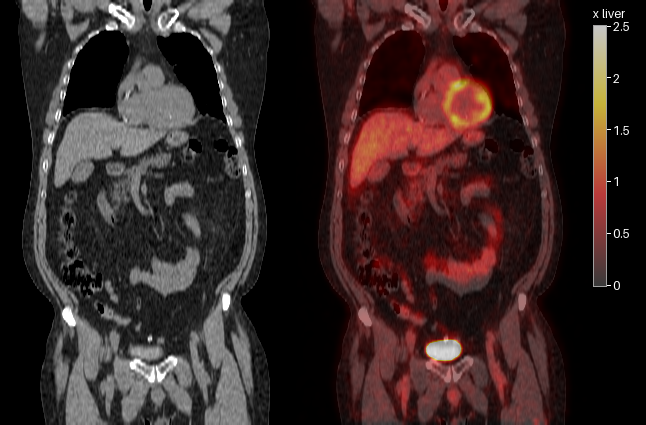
18F-FDG PET/CT, coronal view; CT on the left, PET fused with CT on the right.
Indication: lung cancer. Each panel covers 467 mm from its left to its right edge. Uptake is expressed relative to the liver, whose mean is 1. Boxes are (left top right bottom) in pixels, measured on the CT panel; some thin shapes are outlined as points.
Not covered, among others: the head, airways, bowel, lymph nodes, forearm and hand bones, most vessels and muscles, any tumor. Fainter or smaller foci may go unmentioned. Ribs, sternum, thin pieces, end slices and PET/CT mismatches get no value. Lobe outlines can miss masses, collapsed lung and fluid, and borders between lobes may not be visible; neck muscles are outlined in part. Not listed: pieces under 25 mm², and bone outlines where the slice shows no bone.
The plane lies in the middle of the trunk.
Anatomy and uptake:
- Urinary bladder: (130 347 161 358); peak above 2.5 times the liver's mean, the top of the scale
- Gallbladder: (71 159 93 183); mean uptake 0.6 times the liver's
- Liver: (53 112 165 186); mean uptake on this slice 0.9 times the whole liver's mean
- Right middle lobe: (64 75 118 111); mean uptake 0.2 times the liver's
- Left upper lobe: (157 31 225 121); mean uptake 0.2 times the liver's
- Right upper lobe: (71 31 126 77); mean uptake 0.2 times the liver's
- Pancreas: outline 157,153 170,153 170,161 167,162 167,165 162,165 161,168 157,168 156,165 148,165 142,171 134,171 129,181 129,190 126,191 130,199 127,199 126,202 115,202 113,199 115,184 123,180 126,169 137,166 140,159 144,159 145,156 156,156; mean uptake 0.5 times the liver's
- Stomach: (167 131 189 146); mean uptake 0.7 times the liver's
- Left thyroid lobe: (150 3 159 15)
- Right thyroid lobe: (132 3 143 18)
- Myocardium: (149 84 194 127); mean uptake 1.4 times the liver's
- Right atrium: (116 75 137 124); mean uptake 0.6 times the liver's
- Left ventricle: (157 91 189 124); mean uptake 0.9 times the liver's
- Right ventricle: (133 94 153 127); mean uptake 0.6 times the liver's
- Aorta: (136 78 146 90) and (132 59 140 68)
- Left external iliac or femoral artery: (192 331 198 343)
- Right external iliac artery: (110 331 115 340)
- Left external iliac or femoral vein: (190 341 200 371)
- Right external iliac or femoral vein: (111 334 119 352)
- Portal and splenic vein: (133 169 148 177) and (114 147 118 149)
- Main pulmonary artery: (143 66 162 90); mean uptake 0.7 times the liver's
- Left iliopsoas: (203 303 224 368); mean uptake 0.3 times the liver's
- Right iliopsoas: (77 322 107 380); mean uptake 0.3 times the liver's
- Left pubic bone: (156 356 176 380); mean uptake 0.3 times the liver's
- Left ilium: (222 294 229 308)
- Right pubic bone: (131 359 153 383); mean uptake 0.5 times the liver's
- Right ilium: (62 306 74 324)
- Left clavicle: (159 9 177 30); mean uptake 0.2 times the liver's
- Right clavicle: (109 6 134 27)
- Right ribs: (106 22 116 30) and (89 31 97 36) and (76 47 81 52) and (69 59 73 68) and (64 75 69 83) and (61 91 64 99) and (56 109 60 121) and (48 134 53 143) and (43 159 47 171) and (42 191 45 196)
- Left ribs: (176 25 184 30) and (193 31 200 40) and (208 50 211 55) and (214 66 219 71) and (218 81 222 90) and (222 97 225 105) and (226 116 231 124) and (236 137 240 146) and (243 166 245 174) and (247 191 250 196)